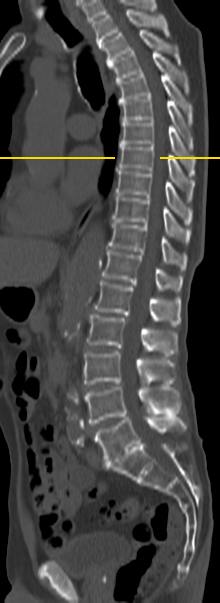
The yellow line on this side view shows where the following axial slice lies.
The line crosses the T8 vertebral body.
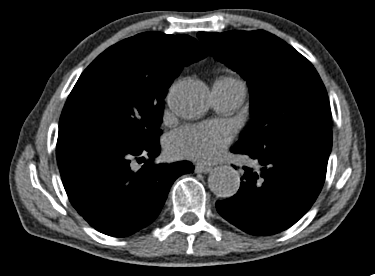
Axial CT, soft-tissue window.
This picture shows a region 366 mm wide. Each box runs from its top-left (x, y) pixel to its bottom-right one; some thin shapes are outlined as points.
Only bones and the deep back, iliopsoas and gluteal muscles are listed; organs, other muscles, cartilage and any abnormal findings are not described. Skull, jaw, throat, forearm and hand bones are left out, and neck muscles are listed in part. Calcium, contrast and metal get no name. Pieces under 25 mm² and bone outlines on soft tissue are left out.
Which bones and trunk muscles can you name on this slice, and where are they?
Part of T7 at (187, 235) to (194, 253). T8 vertebra at (156, 178) to (221, 240). Left 5th rib at (292, 43) to (315, 62). Left 6th rib at (330, 94) to (340, 126). Left 7th rib at (325, 155) to (335, 188). Left 8th rib at outline (312, 211) (315, 211) (314, 216) (300, 231) (286, 239) (276, 240) (283, 237) (290, 227). Right 5th rib: (61, 69) to (80, 99). The right 6th rib is at (48, 124) to (57, 153). The right 7th rib is at (53, 177) to (67, 205). Right 8th rib: (85, 229) to (124, 245). Sternum at (173, 16) to (215, 31). The left scapula is at (337, 170) to (350, 187). Right scapula: (30, 165) to (64, 212). The left deep back muscles are at (195, 234) to (240, 253). The right deep back muscles are at (142, 234) to (186, 253).